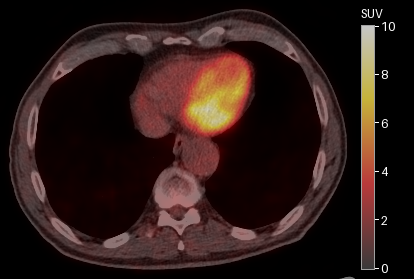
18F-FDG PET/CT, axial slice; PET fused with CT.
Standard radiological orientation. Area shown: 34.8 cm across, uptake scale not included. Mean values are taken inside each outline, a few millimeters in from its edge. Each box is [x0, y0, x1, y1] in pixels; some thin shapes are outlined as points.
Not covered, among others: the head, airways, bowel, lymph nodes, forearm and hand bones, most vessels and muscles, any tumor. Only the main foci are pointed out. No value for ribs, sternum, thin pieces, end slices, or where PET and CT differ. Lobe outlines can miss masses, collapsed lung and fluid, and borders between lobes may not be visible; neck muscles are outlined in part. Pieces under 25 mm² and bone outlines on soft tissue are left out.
Thoracic level.
Outlined structures:
Lower lobe of the left lung: [206, 65, 320, 227]; mean SUV 0.4
Lower lobe of the right lung: [36, 90, 173, 237]; mean SUV 0.3
Middle lobe of the right lung: [45, 55, 140, 97]; mean SUV 0.2
Upper lobe of the left lung: [229, 42, 297, 87]; mean SUV 0.2
Heart muscle: outline 227,55 242,56 251,65 254,75 251,97 242,117 231,127 217,134 204,134 184,121 181,110 204,71 216,59; mean SUV 5.3
Right atrium: [133, 88, 171, 126]; mean SUV 1.8
Left ventricle: [196, 61, 246, 120]; mean SUV 6.0
Right ventricle: [149, 56, 217, 110]; mean SUV 1.9
Aorta: [181, 139, 218, 175]; mean SUV 1.6
IVC: [139, 119, 169, 137]
Left paraspinal muscles: [186, 225, 234, 252]; mean SUV 0.8
Right paraspinal muscles: [127, 228, 175, 254]; mean SUV 0.8
Sternum: [165, 38, 188, 43]
Vertebrae (parts of three levels): [156, 191, 198, 206] and [186, 208, 195, 215] and [159, 210, 169, 215] and [159, 213, 198, 234] and [178, 242, 183, 247]
Right ribs: [53, 63, 65, 78] and [27, 104, 37, 146] and [32, 170, 43, 200] and [50, 218, 80, 243] and [104, 233, 128, 247]
Left ribs: [284, 44, 297, 60] and [313, 84, 326, 123] and [313, 150, 325, 186] and [273, 205, 303, 234] and [232, 228, 255, 239]